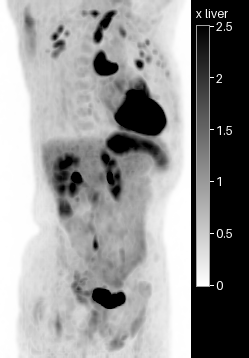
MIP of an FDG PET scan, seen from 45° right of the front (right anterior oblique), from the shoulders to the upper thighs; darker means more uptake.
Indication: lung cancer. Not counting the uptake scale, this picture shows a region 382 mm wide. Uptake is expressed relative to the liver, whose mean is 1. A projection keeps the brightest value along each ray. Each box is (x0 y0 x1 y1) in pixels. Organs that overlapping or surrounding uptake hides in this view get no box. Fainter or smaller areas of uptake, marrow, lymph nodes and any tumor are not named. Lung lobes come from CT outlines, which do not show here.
From top to bottom:
Heart: (97 77 167 138); peak above 2.5 times the liver's mean, the top of the scale
Stomach: (102 133 175 195); peak above 2.5 times the liver's mean, the top of the scale
Left kidney: (94 142 128 205); peak above 2.5 times the liver's mean, the top of the scale
Right kidney: (47 149 90 205); peak above 2.5 times the liver's mean, the top of the scale
Urinary bladder: (86 287 127 308); peak above 2.5 times the liver's mean, the top of the scale
A focus of increased uptake lies in the left lung field, in or next to the left lower lobe, at (91 49 118 74); peak above 2.5 times the liver's mean, the top of the scale. Increased uptake in the chest, left of the midline covers (92 9 116 43) (peak above 2.5 times the liver's mean, the top of the scale). There is a focus of increased uptake in the left lung field, in or next to the left upper lobe (peak above 2.5 times the liver's mean, the top of the scale), at (133 60 144 70). There is a focus of increased uptake in the chest, right of the midline (peak above 2.5 times the liver's mean, the top of the scale), at (51 24 63 40). There is a focus of increased uptake in the chest, right of the midline (peak uptake 2.3 times the liver's mean), at (52 39 64 58). A focus of increased uptake lies in the left lung field, in or next to the left upper lobe, at (118 27 125 37); peak uptake 1.9 times the liver's mean.
Further increased uptake at (58 204 70 213) (peak uptake 2.1 times the liver's mean) lies outside the named organs, though on this projection it may overlap them.